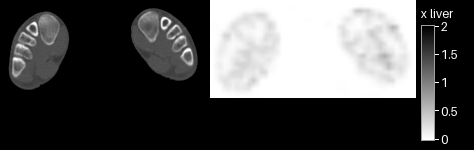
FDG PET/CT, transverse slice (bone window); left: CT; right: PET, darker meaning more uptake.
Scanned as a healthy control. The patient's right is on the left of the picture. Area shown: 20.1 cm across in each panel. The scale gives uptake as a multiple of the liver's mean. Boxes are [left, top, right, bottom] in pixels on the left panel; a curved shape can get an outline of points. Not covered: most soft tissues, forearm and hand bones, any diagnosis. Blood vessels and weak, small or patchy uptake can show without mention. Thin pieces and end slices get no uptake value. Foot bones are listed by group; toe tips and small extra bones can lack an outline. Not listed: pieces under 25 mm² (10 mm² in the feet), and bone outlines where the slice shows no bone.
Ankle or foot level.
Left metatarsal bones, [138, 11, 193, 66], mean uptake 0.1 times the liver's. Right metatarsal bones [12, 14, 58, 77]: mean uptake 0.1 times the liver's.